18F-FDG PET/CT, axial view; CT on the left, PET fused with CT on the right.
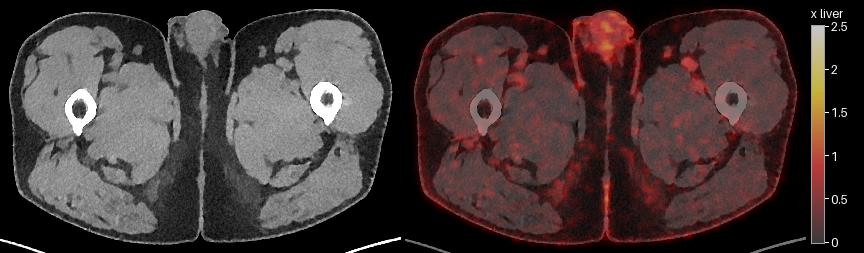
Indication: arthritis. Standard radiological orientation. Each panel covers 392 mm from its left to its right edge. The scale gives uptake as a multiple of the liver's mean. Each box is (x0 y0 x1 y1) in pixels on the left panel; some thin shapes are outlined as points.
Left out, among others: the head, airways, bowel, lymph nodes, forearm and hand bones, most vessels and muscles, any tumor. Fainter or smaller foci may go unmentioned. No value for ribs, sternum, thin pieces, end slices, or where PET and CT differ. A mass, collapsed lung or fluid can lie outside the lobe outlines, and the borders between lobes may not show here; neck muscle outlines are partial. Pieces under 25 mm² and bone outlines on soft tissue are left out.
Upper thighs.
Outlined structures:
- Left gluteus maximus: (268 147 356 220); mean uptake 0.2 times the liver's
- Right gluteus maximus: (38 155 151 230); mean uptake 0.2 times the liver's
- Left femur: (310 80 343 124); mean uptake 0.1 times the liver's
- Right femur: (64 88 95 133); mean uptake 0.2 times the liver's